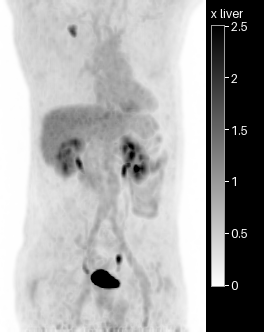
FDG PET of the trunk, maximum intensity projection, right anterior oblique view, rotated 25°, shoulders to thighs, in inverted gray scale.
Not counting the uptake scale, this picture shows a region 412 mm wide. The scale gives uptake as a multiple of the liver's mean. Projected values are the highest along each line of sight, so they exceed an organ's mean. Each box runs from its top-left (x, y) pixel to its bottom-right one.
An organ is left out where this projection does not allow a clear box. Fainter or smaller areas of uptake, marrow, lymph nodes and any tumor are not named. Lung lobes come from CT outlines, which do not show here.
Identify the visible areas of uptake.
Visible uptake, head to foot:
Heart: (90, 66) to (159, 115); up to 1.4 x liver
Liver: (38, 104) to (139, 172); around 1.1 on the scale as projected
Spleen: (116, 112) to (160, 145); around 0.7 on the scale as projected
Left kidney: (114, 131) to (153, 185); peak above the display maximum of 2.5 x liver
Right kidney: (49, 126) to (87, 180); peak above the display maximum of 2.5 x liver
Bladder: (89, 269) to (122, 290); peak above the display maximum of 2.5 x liver
Focal uptake in the right lung field, in or next to the upper lobe of the right lung, at (69, 26) to (77, 36): up to 1.9 x liver.